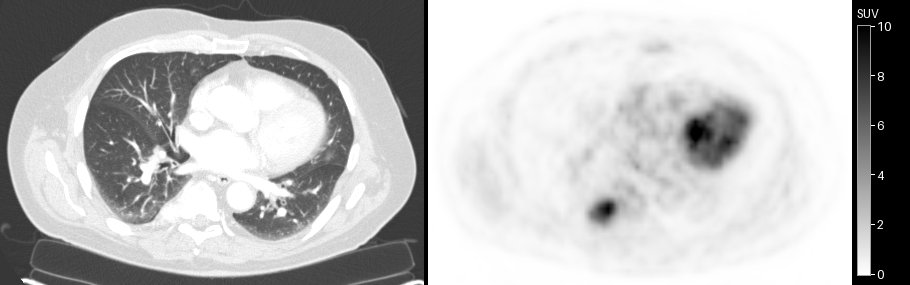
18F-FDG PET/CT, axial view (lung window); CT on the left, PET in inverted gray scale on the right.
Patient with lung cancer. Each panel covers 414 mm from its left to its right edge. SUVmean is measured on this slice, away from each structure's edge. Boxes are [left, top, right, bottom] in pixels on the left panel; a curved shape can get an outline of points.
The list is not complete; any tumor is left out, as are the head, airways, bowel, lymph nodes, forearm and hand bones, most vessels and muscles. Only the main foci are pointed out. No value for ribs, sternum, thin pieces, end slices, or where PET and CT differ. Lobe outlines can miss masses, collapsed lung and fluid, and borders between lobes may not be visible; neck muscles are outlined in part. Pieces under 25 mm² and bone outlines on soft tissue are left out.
Thoracic level.
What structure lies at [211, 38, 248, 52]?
Sternum.
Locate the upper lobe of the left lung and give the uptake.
Outline 253,55 280,55 310,63 335,83 354,131 344,167 327,164 310,170 288,171 309,159 318,148 327,128 327,112 316,95 304,85 273,71 251,67 245,57; mean SUV 0.4.
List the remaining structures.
Lower lobe of the right lung: [84, 105, 190, 224]; mean SUV 0.6
Right ventricle: [245, 75, 298, 110]; mean SUV 1.4
Right atrium: [191, 83, 212, 111]
Upper lobe of the right lung: [162, 52, 240, 74]
Right paraspinal muscles: [147, 234, 192, 255]; mean SUV 0.9
Right ribs: outline 150,42 153,42 153,50 127,54 109,67 104,68 105,63 119,52 and [74, 99, 87, 136] and [77, 165, 90, 198] and [108, 220, 132, 235]
Left atrium: [198, 129, 260, 173]; mean SUV 1.9
Lower lobe of the left lung: [233, 165, 344, 238] and [276, 199, 281, 206]; mean SUV 0.5
Right scapula: outline 48,152 52,155 58,172 67,187 69,198 82,209 83,215 69,203 61,181 48,169 45,160
Aorta: [208, 86, 249, 127] and [227, 182, 252, 210]; mean SUV 1.7
Left ribs: [339, 82, 354, 114] and [347, 145, 358, 170] and outline 336,197 338,197 338,202 329,218 312,235 302,239 and [220, 215, 231, 233]
Heart muscle: [256, 97, 326, 167]; mean SUV 5.3
Vertebrae (parts of three levels): [182, 183, 218, 219] and outline 181,225 193,231 201,232 215,231 220,228 221,233 208,236 198,244 192,236 179,230 and [208, 225, 218, 230] and [194, 248, 198, 253]; mean SUV 2.2
Left scapula: [346, 184, 364, 208]
Left ventricle: [256, 109, 312, 151]; mean SUV 6.7
Middle lobe of the right lung: [90, 52, 210, 142]; mean SUV 0.6
Left paraspinal muscles: [204, 237, 250, 258]; mean SUV 0.7
Focal uptake in the chest, right of the midline, next to the lower lobe of the right lung and the spine, at [160, 197, 189, 225]: SUV up to 9.9 here.